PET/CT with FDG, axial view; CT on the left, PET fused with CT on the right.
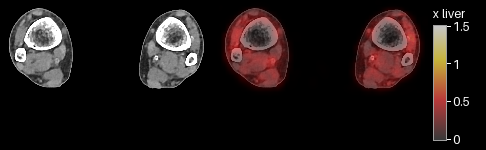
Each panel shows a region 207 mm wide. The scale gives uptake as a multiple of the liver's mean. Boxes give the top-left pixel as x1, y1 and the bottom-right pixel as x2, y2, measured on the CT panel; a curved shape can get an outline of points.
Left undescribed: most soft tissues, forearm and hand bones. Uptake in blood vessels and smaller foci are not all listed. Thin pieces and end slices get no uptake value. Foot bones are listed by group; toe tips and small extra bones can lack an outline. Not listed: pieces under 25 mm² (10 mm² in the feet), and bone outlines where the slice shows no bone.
The slice passes through the lower legs.
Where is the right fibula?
At x1=15 y1=47 x2=25 y2=60.
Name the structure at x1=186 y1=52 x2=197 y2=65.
Left fibula.
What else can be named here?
Right tibia: x1=24 y1=17 x2=62 y2=49; mean uptake 0.1 times the liver's
Left tibia: x1=155 y1=17 x2=191 y2=49; mean uptake 0.1 times the liver's